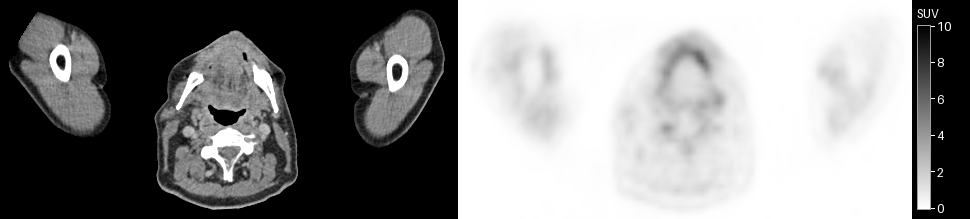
PET/CT with FDG, axial view; CT on the left, PET in inverted gray scale on the right.
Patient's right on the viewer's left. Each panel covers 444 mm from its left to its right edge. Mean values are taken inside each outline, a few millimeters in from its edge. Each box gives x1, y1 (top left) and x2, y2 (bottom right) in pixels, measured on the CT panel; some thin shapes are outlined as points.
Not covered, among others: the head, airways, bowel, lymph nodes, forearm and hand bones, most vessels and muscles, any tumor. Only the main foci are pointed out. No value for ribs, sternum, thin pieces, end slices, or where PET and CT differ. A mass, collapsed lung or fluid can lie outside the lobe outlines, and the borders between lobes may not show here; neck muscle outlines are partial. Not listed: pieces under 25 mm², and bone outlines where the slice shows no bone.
Level of the upper cervical spine.
Structures:
- Left humerus: x1=387 y1=54 x2=407 y2=92; SUVmean 0.5
- Right humerus: x1=50 y1=44 x2=70 y2=82; SUVmean 1.7
- Cervical vertebrae (parts of two levels): x1=202 y1=129 x2=253 y2=157 and x1=212 y1=155 x2=235 y2=180
A focus of increased uptake lies at the level of the upper neck, over 4 cm in front of the spine, near the midline, at x1=200 y1=40 x2=253 y2=95; peak SUV 6.3 in this picture. Focal uptake at the level of the upper neck, left of the midline, in front of the spine, at x1=253 y1=90 x2=264 y2=106: peak SUV 3.8 in this picture. There is a focus of increased uptake at the level of the upper neck, right of the midline, next to the spine (peak SUV 3.8 in this picture), at x1=204 y1=124 x2=214 y2=133. Focal uptake at the level of the upper neck, left of the midline, in front of the spine, at x1=239 y1=100 x2=251 y2=110: peak SUV 3.4 in this picture.